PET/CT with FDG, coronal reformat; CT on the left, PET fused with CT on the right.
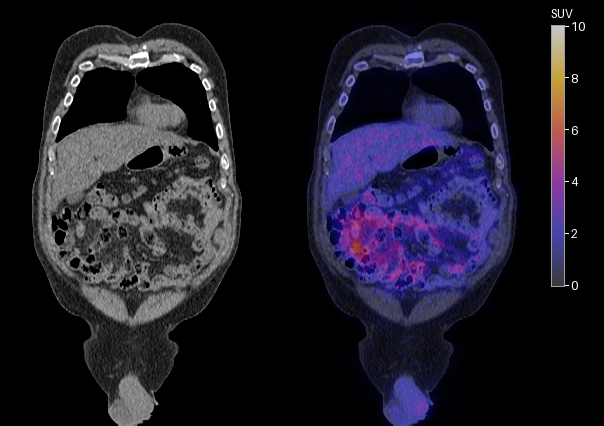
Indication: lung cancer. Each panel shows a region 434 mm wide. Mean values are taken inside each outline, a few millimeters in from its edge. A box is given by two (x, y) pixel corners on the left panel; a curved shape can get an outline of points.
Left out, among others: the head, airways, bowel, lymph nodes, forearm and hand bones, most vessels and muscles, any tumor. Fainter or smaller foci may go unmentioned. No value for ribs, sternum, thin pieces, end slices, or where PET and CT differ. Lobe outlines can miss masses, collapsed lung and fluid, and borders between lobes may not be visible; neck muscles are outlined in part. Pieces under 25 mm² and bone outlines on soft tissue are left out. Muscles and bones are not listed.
The plane lies in the front part of the trunk.
The gallbladder is at (66, 191)-(82, 204). Liver (48, 124)-(181, 209): mean SUV 2.3. Middle lobe of the right lung (57, 86)-(131, 138): mean SUV 0.2. Upper lobe of the left lung, (137, 64)-(216, 147), mean SUV 0.2. Upper lobe of the right lung (78, 68)-(133, 87): mean SUV 0.3. The stomach with its contents is at (125, 145)-(186, 170), mean SUV 0.4. Heart muscle at (164, 103)-(186, 127). Left ventricle: (173, 111)-(180, 121). Right ventricle (132, 94)-(168, 128): mean SUV 1.4. The portal or splenic vein is at (97, 152)-(101, 155).
Further areas of uptake in the abdomen or pelvis: (67, 208)-(106, 260), (115, 261)-(127, 279), (112, 221)-(119, 228), (133, 263)-(139, 267), (118, 242)-(122, 249) and (144, 263)-(147, 267); brightest of these: SUV up to 6.6 here.